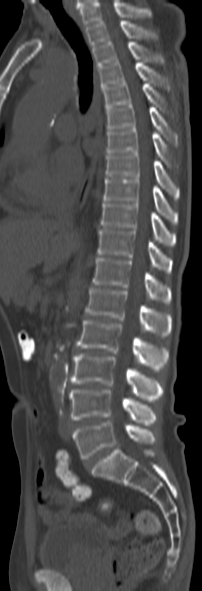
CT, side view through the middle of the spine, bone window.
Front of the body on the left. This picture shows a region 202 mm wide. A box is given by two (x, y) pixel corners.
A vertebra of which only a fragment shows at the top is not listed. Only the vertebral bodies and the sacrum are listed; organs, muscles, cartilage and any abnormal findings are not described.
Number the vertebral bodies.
T1: (80, 3)-(100, 22). T2 at (87, 24)-(107, 42). T3 at (94, 45)-(115, 62). T4 at (100, 65)-(122, 83). The T5 vertebra is at (103, 85)-(130, 106). T6: (106, 108)-(135, 128). T7: (106, 132)-(138, 152). The T8 vertebra is at (106, 156)-(139, 176). The T9 vertebra is at (105, 180)-(139, 200). T10 at (102, 204)-(136, 227). T11: (100, 231)-(135, 254). T12 at (94, 258)-(130, 285). L1: (87, 288)-(126, 317). L2: (80, 321)-(121, 350). L3: (72, 354)-(115, 383). The L4 vertebra is at (70, 390)-(110, 419). L5: (74, 423)-(114, 457). The sacrum and coccyx are at (92, 447)-(180, 581).